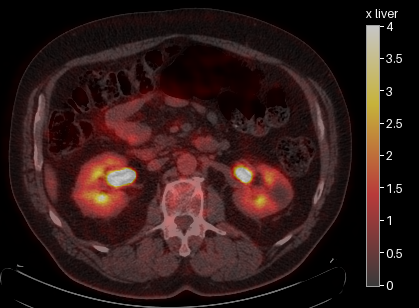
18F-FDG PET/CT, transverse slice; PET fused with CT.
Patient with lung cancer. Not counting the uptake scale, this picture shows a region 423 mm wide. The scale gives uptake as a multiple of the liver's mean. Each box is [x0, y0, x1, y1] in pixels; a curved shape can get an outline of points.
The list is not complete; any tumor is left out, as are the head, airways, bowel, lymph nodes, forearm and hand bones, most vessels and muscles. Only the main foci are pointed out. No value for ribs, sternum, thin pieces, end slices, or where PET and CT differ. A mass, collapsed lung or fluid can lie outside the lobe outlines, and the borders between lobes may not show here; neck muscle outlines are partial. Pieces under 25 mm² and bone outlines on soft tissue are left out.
Abdominal level.
| Structure | Location | Uptake |
|---|---|---|
| left kidney | [232, 165, 293, 218] | about 1.1 x liver |
| right kidney | [72, 152, 129, 215] | about 1.7 x liver |
| liver | [44, 164, 57, 200] | here 0.7 times the whole liver's mean |
| pancreas | [154, 134, 174, 149] | - |
| aorta | [177, 154, 195, 174] | about 0.9 x liver |
| IVC | [148, 159, 165, 170] | - |
| left paraspinal muscles | [192, 234, 257, 277] | about 0.3 x liver |
| right paraspinal muscles | [105, 237, 176, 279] | about 0.3 x liver |
| left psoas muscle | [207, 189, 222, 220] | about 0.3 x liver |
| right psoas muscle | [148, 200, 159, 223] | - |
| vertebrae (parts of two levels) | [151, 178, 224, 239] and outline 175,229 183,236 191,229 196,233 186,238 186,244 189,249 186,255 181,255 179,252 182,244 181,239 176,235 171,235 | about 0.8 x liver |
| right ribs | [36, 166, 41, 170] and [50, 211, 60, 225] and [93, 246, 107, 251] | - |
| left ribs | [314, 183, 322, 202] and [277, 232, 294, 244] | - |
Increased uptake in or close to the left kidney lies at [233, 165, 252, 183], [254, 195, 265, 206] and [266, 175, 271, 183]; highest among them: peak above the display maximum of 4 x liver. On PET there is increased uptake at [86, 191, 110, 205] and [90, 166, 135, 187], in or next to the right kidney (highest among them: peak above the display maximum of 4 x liver).